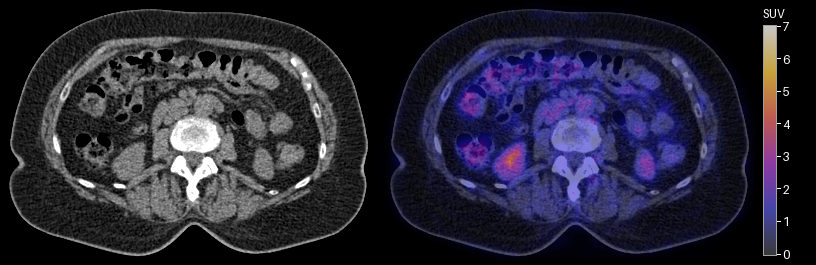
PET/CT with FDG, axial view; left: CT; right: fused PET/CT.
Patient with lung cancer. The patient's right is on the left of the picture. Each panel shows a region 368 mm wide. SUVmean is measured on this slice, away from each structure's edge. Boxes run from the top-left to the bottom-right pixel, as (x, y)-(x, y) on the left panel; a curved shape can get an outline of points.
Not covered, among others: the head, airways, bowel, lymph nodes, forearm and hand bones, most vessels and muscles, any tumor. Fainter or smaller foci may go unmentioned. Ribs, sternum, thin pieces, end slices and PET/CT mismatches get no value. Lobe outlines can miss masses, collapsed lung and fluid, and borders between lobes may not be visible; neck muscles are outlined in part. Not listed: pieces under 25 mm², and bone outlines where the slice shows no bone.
Abdominal level.
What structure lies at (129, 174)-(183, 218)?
Right paraspinal muscles, mean SUV 0.8.
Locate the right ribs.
At (60, 83)-(70, 99) and (54, 135)-(59, 151) and (78, 178)-(93, 187) and (114, 183)-(123, 187).
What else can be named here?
Right kidney: (112, 143)-(145, 179); mean SUV 3.0
Aorta: (194, 98)-(213, 116); mean SUV 1.9
Left kidney: (252, 148)-(273, 179); mean SUV 2.2
Left paraspinal muscles: (201, 174)-(257, 219); mean SUV 0.8
Vertebrae (parts of two levels): (171, 118)-(219, 151) and (171, 155)-(185, 171) and (203, 157)-(217, 173) and outline (183, 163) (192, 177) (203, 165) (210, 169) (210, 173) (200, 177) (194, 185) (197, 189) (194, 199) (189, 198) (186, 191) (189, 185) (188, 178) (177, 171) (178, 166)
IVC: (164, 109)-(187, 122)
Left psoas muscle: (221, 134)-(234, 159)
Left ribs: (314, 103)-(319, 116) and (320, 143)-(325, 156) and (295, 177)-(308, 187)
Right psoas muscle: (152, 129)-(167, 157); mean SUV 0.9
On PET there is increased uptake at (127, 156)-(131, 163), in or next to the right kidney (SUV up to 4.6 here).